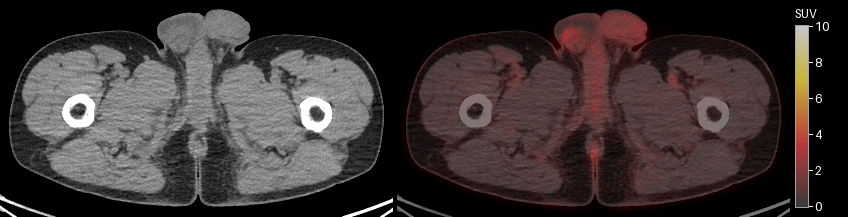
[18F]FDG PET/CT, axial view; left: CT; right: fused PET/CT.
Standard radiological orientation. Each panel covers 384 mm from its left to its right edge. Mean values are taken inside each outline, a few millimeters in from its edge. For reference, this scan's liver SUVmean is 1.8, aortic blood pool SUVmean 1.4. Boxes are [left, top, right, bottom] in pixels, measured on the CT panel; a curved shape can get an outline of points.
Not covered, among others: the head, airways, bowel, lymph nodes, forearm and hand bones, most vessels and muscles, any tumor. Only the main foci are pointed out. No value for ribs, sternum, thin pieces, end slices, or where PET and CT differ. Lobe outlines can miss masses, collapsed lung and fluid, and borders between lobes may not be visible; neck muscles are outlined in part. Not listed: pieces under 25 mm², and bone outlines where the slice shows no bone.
Upper thighs.
Outlined structures:
- Left gluteus maximus: [238, 143, 341, 192]; mean SUV 0.6
- Right gluteus maximus: [52, 142, 160, 189]; mean SUV 0.5
- Left femur: [300, 97, 331, 131]; mean SUV 0.5
- Right femur: [62, 94, 94, 127]; mean SUV 0.4